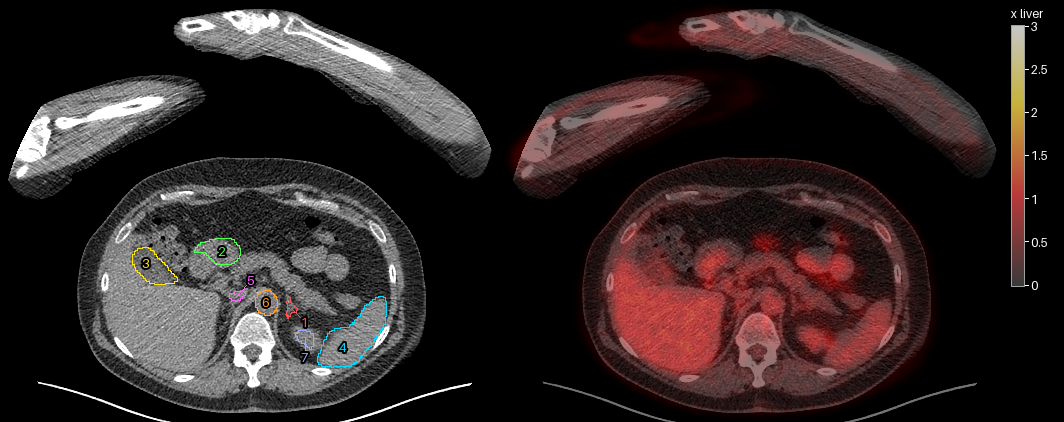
PET/CT with FDG, transverse slice; CT on the left, PET fused with CT on the right.
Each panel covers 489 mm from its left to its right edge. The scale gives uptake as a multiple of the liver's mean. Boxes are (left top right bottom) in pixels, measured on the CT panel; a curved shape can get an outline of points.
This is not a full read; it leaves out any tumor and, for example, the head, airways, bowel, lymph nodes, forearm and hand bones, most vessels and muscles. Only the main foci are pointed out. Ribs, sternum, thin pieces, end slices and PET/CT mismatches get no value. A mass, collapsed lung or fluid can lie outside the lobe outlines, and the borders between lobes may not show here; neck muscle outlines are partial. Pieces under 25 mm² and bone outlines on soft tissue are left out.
The slice passes through the abdomen.
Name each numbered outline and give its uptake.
1: left adrenal
2: stomach with its contents, about 0.5 x liver
3: gallbladder, about 0.6 x liver
4: spleen, about 0.7 x liver
5: IVC
6: aorta, about 0.8 x liver
7: left kidney
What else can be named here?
Right adrenal: (221 301 237 329)
Liver: (108 231 220 372); here 1.0 times the whole liver's mean
Pancreas: outline 260,251 279,258 289,273 299,277 307,288 322,294 336,312 329,315 303,306 293,292 278,283 280,279 268,266 245,272 235,270 241,258; about 0.6 x liver
Portal or splenic vein: (211 279 225 289) and (272 274 279 280)
Left paraspinal muscles: (260 362 315 391); about 0.3 x liver
Right paraspinal muscles: (193 363 246 393); about 0.3 x liver
Right humerus: (17 148 40 176)
Vertebrae (parts of two levels): (231 312 273 362) and outline 243,360 253,366 262,360 269,360 267,364 260,365 255,372 258,385 253,385 252,387 248,385 250,374 247,368 236,364; about 0.6 x liver
Right ribs: (116 223 130 241) and (102 272 107 290) and (114 337 132 356) and (174 376 192 381)
Left ribs: (370 222 386 241) and (390 265 395 281) and (373 326 389 348) and (313 368 330 375)